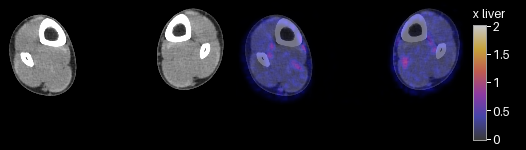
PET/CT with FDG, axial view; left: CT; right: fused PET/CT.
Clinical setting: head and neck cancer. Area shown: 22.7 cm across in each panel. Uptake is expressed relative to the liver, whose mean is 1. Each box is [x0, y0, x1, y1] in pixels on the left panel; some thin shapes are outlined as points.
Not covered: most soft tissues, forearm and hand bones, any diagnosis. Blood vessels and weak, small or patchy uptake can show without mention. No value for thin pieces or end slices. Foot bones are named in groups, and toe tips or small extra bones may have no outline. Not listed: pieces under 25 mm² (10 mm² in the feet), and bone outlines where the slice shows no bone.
Lower legs.
The left fibula is at [199, 43, 209, 58]. Right fibula at [20, 52, 32, 66]. The left tibia is at [165, 14, 190, 43], about 0.1 x liver. The right tibia is at [39, 18, 65, 47], about 0.1 x liver.